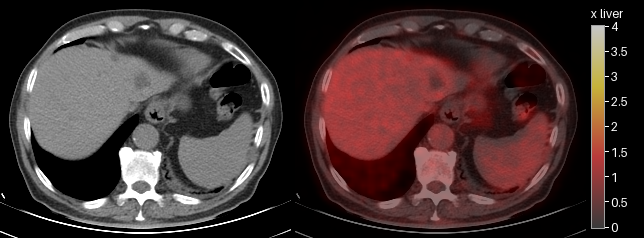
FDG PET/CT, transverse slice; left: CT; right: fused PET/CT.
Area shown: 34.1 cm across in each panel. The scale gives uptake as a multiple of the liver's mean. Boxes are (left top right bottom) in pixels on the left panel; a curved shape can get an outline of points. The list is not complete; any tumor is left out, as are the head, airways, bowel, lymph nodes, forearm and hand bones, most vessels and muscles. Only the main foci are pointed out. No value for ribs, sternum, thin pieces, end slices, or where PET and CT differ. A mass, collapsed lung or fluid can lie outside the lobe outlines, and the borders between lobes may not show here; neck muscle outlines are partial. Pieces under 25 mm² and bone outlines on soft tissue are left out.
Lower chest and upper abdomen.
| Structure | Location | Uptake |
|---|---|---|
| liver | (29 47 171 158) | here 1.0 times the whole liver's mean |
| right lower lobe | outline 135,115 137,122 118,148 119,177 106,195 87,200 65,194 53,185 39,167 31,138 43,151 57,159 83,161 96,154 | mean uptake 0.6 times the liver's |
| right middle lobe | (69 38 83 44) | - |
| spleen | (179 114 251 187) | mean uptake 0.8 times the liver's |
| stomach | (172 97 188 106) | - |
| right ventricle | (188 55 206 67) | - |
| aorta | (133 124 159 149) | mean uptake 0.8 times the liver's |
| inferior vena cava | (122 104 134 115) | - |
| left deep back muscles | (145 202 189 219) | mean uptake 0.4 times the liver's |
| right deep back muscles | (103 201 136 218) | mean uptake 0.4 times the liver's |
| vertebrae (parts of two levels) | (117 149 163 206) and (137 213 142 219) | mean uptake 0.7 times the liver's |
| right ribs | (59 36 67 44) and (27 70 35 91) and (25 119 29 140) and (36 169 53 191) and (84 199 106 208) | - |
| left ribs | (226 47 250 64) and (261 84 268 105) and (255 128 261 146) and (230 165 252 191) and (173 194 198 203) | - |